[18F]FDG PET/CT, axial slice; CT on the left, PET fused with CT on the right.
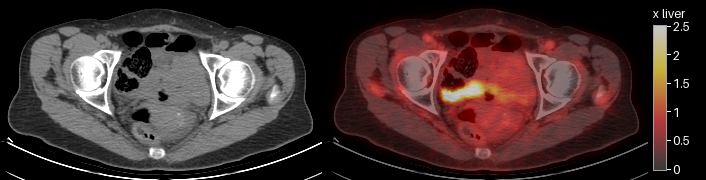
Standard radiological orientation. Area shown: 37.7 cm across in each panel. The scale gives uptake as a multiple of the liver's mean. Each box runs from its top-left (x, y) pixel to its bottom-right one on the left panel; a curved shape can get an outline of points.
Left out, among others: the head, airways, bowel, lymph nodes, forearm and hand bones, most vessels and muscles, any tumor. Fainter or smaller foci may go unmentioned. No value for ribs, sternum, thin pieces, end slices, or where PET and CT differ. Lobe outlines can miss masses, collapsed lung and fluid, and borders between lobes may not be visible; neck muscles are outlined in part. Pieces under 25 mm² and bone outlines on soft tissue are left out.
Pelvis.
| Structure | Location | Uptake |
|---|---|---|
| left femoral artery | (219, 40) to (228, 48) | - |
| right external iliac or femoral artery | (97, 34) to (104, 42) | - |
| left femoral vein | (212, 44) to (220, 52) | - |
| right external iliac or femoral vein | (104, 39) to (110, 47) | - |
| left gluteus maximus | outline (275, 103) (279, 105) (275, 117) (245, 137) (196, 156) (177, 156) (179, 149) (195, 137) (246, 113) | about 0.3 x liver |
| right gluteus maximus | outline (43, 95) (53, 97) (94, 118) (129, 141) (138, 151) (138, 156) (126, 157) (66, 128) (44, 110) (41, 102) | about 0.3 x liver |
| right gluteus medius | (30, 47) to (54, 94) | about 0.4 x liver |
| left gluteus minimus | (263, 74) to (268, 85) | - |
| right gluteus minimus | (53, 55) to (71, 92) | - |
| left iliopsoas muscle | (225, 42) to (252, 58) | about 0.3 x liver |
| right iliopsoas muscle | (70, 33) to (99, 51) | about 0.4 x liver |
| left pelvic bone around the acetabulum | outline (200, 53) (228, 59) (222, 69) (216, 70) (214, 78) (218, 86) (242, 98) (238, 105) (213, 118) (211, 116) (215, 96) | about 0.3 x liver |
| right pelvic bone around the acetabulum | (77, 50) to (120, 113) | about 0.3 x liver |
| coccyx or lowest sacrum | (149, 148) to (164, 158) | - |
| left femur | (218, 61) to (255, 98) | about 0.1 x liver |
| right femur | (71, 55) to (103, 90) | about 0.2 x liver |
There is increased uptake at (117, 83) to (155, 101) (peak above the display maximum of 2.5 x liver).